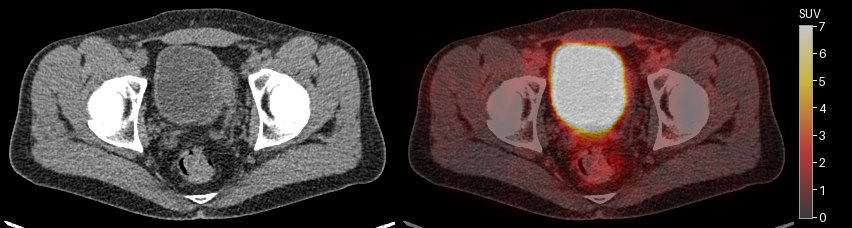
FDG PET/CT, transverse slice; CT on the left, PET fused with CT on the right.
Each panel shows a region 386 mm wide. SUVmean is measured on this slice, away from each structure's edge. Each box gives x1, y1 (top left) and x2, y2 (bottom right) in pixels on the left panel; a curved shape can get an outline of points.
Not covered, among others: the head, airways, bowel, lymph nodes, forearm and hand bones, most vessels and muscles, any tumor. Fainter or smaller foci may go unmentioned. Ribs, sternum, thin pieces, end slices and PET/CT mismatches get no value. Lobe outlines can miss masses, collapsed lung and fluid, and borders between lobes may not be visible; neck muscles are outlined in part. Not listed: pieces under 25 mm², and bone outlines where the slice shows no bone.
Pelvic level.
Bladder x1=154 y1=47 x2=225 y2=120: peak above the display maximum of SUV 7. Left external iliac or femoral artery: x1=261 y1=48 x2=271 y2=57. Right external iliac or femoral artery: x1=123 y1=48 x2=133 y2=57. Left external iliac or femoral vein: x1=247 y1=53 x2=260 y2=67. The right external iliac or femoral vein is at x1=132 y1=52 x2=148 y2=66. Left gluteus maximus, outline 355,132 359,154 350,166 278,184 245,200 226,200 230,189 264,162 304,147 336,141, mean SUV 0.6. Right gluteus maximus, outline 38,130 137,165 173,193 176,204 164,206 109,181 50,168 35,155, mean SUV 0.5. Left gluteus medius, x1=320 y1=70 x2=356 y2=141, mean SUV 0.6. The right gluteus medius is at x1=30 y1=65 x2=65 y2=137, mean SUV 0.7. Left gluteus minimus x1=309 y1=68 x2=334 y2=132: mean SUV 0.6. Right gluteus minimus x1=61 y1=92 x2=89 y2=132: mean SUV 0.7. Left iliopsoas muscle, x1=267 y1=42 x2=310 y2=72, mean SUV 0.7. The right iliopsoas muscle is at x1=86 y1=44 x2=131 y2=74, mean SUV 0.8. Left iliac bone and acetabulum x1=249 y1=68 x2=308 y2=149: mean SUV 0.7. Right iliac bone and acetabulum, x1=90 y1=75 x2=146 y2=152, mean SUV 0.6. Sacrum at x1=186 y1=193 x2=216 y2=203. Left femur x1=269 y1=81 x2=310 y2=122: mean SUV 0.4. The right femur is at x1=86 y1=87 x2=125 y2=123, mean SUV 0.6.
On PET there is increased uptake at x1=151 y1=43 x2=226 y2=133, in or next to the bladder (peak above the display maximum of SUV 7).